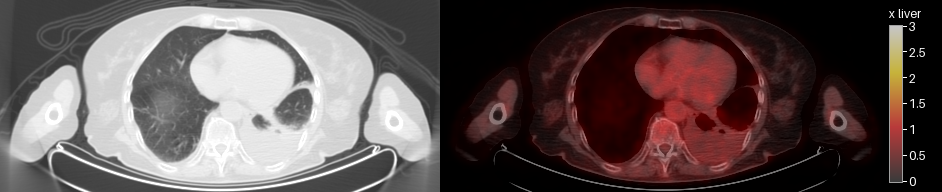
FDG PET/CT, axial view (lung window); left: CT; right: fused PET/CT.
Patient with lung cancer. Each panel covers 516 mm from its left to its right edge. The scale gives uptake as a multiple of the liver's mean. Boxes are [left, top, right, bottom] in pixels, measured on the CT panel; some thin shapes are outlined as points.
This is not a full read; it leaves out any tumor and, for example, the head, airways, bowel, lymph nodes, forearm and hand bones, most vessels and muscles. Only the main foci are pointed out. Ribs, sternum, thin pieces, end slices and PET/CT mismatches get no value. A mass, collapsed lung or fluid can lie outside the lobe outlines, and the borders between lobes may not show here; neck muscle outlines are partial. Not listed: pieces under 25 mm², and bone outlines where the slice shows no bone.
Chest.
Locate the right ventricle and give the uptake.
At [219, 40, 261, 66]; mean uptake 0.7 times the liver's.
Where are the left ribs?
At [296, 48, 307, 61] and [314, 76, 319, 86] and [314, 92, 319, 103] and [310, 109, 316, 122] and [298, 132, 306, 149] and [237, 142, 252, 163] and [266, 163, 283, 171].
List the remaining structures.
Right middle lobe: [133, 29, 224, 90]
Sternum: [214, 17, 239, 28]
Left deep back muscles: [225, 160, 256, 173]; mean uptake 0.4 times the liver's
Right lower lobe: [130, 80, 219, 162]
Right humerus: [45, 103, 62, 124]; mean uptake 0.2 times the liver's
Right deep back muscles: [187, 161, 217, 174]; mean uptake 0.5 times the liver's
Left atrium: [229, 85, 252, 100]
Aorta: [221, 100, 242, 120]; mean uptake 0.9 times the liver's
Myocardium: outline 264,47 283,53 290,65 290,79 276,101 260,107 253,101 265,100 276,91 283,78 283,65 273,54 264,53 251,68 242,70 239,66
Right atrium: [189, 50, 223, 96]; mean uptake 0.8 times the liver's
Right upper lobe: [177, 26, 225, 33]
Left humerus: [385, 111, 401, 129]; mean uptake 0.2 times the liver's
Left upper lobe: outline 231,30 275,32 306,63 312,75 311,83 300,86 306,87 294,88 294,62 284,49 269,40 232,34
Left ventricle: [235, 54, 283, 100]; mean uptake 0.8 times the liver's
Right ribs: [141, 43, 156, 60] and [127, 73, 133, 85] and [124, 92, 129, 102] and [128, 108, 132, 122] and [137, 131, 144, 149] and [188, 145, 205, 165] and [159, 163, 176, 171]
Left lower lobe: [272, 88, 312, 130] and [251, 114, 272, 131] and [275, 129, 280, 133]
Vertebrae (parts of two levels): [205, 118, 236, 156] and [216, 158, 225, 171]